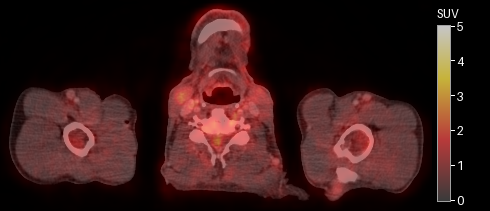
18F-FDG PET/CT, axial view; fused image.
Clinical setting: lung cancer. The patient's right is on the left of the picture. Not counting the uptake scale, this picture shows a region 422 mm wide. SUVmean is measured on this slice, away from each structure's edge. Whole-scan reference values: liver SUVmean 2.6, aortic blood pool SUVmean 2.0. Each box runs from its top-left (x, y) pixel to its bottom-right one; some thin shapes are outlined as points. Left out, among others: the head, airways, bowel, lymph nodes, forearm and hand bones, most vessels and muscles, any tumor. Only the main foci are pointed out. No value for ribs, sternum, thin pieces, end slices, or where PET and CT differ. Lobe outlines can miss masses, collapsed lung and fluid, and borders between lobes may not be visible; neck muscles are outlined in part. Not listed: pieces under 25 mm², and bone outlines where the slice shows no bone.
Level of the middle cervical spine.
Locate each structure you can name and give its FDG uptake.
Anatomy and uptake:
- Left humerus: (333, 124) to (373, 163); SUVmean 1.2
- Right humerus: (63, 122) to (93, 156); SUVmean 1.2
- Left scapula: (337, 168) to (357, 182)
- Cervical vertebrae (parts of two levels): (189, 109) to (248, 132) and outline (191, 132) (200, 135) (202, 133) (215, 155) (221, 155) (232, 138) (242, 138) (247, 142) (234, 142) (227, 147) (222, 155) (225, 164) (223, 167) (219, 157) (215, 157) (214, 163) (212, 163) (212, 155) (208, 146) (204, 142) (191, 139) (189, 137) and (234, 132) to (248, 139); SUVmean 1.7